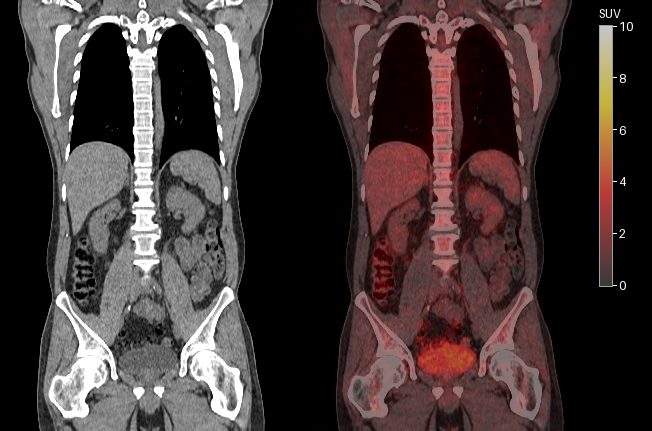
18F-FDG PET/CT, coronal slice; CT on the left, PET fused with CT on the right.
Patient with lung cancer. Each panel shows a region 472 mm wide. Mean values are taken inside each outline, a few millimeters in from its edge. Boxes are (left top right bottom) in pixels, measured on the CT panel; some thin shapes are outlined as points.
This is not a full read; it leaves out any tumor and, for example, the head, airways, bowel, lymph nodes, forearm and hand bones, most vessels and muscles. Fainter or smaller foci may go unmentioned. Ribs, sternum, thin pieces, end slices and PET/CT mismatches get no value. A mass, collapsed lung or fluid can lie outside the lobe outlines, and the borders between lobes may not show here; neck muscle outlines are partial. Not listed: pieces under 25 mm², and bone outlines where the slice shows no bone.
The plane lies in the back part of the trunk.
Right adrenal: (124 172 128 185). The bladder is at (119 347 176 372), SUV up to 5.1 here. The left kidney is at (166 186 204 233), mean SUV 1.8. The right kidney is at (89 199 120 254), mean SUV 1.6. The liver is at (66 142 127 233), mean SUV 1.9. The lower lobe of the left lung is at (158 52 218 168), mean SUV 0.5. The lower lobe of the right lung is at (70 71 132 160), mean SUV 0.5. Upper lobe of the left lung, (158 26 210 91), mean SUV 0.5. Upper lobe of the right lung, (79 24 128 85), mean SUV 0.4. Spleen, (169 150 220 203), mean SUV 1.7. Aorta: (154 77 164 147). Left iliac artery at (154 283 162 295) and (168 307 172 319). Right iliac artery at (123 305 129 314). Left iliac vein: (140 285 153 295) and (172 324 179 338). The right iliac vein is at (129 281 137 301) and (117 319 123 331). Left paraspinal muscles, (147 0 164 16), mean SUV 1.0. The right paraspinal muscles are at (119 0 137 20), mean SUV 0.9. Left gluteus medius (225 302 243 359): mean SUV 1.0. The right gluteus medius is at (48 309 64 376), mean SUV 0.8. The left gluteus minimus is at (215 311 232 361), mean SUV 0.9. The right gluteus minimus is at (58 317 76 374), mean SUV 1.1. Left iliopsoas muscle, outline 166,251 177,264 186,281 186,289 193,311 206,307 219,292 214,308 201,320 196,329 193,330 193,333 187,338 180,336 171,316 168,298 166,297 163,280 163,259, mean SUV 0.9. Right iliopsoas muscle, outline 121,245 125,245 129,264 128,289 118,325 111,338 105,342 87,323 77,316 77,313 74,312 73,304 83,313 97,315 100,312 105,275 110,262, mean SUV 0.9. Left iliac bone and acetabulum, outline 226,287 232,290 232,299 222,307 218,315 212,335 214,348 211,351 198,353 193,359 188,359 186,372 183,376 180,376 181,350 216,306 222,290, mean SUV 1.3. The left pubis is at (153 386 162 396). The right iliac bone and acetabulum are at outline 60,292 64,292 76,316 103,341 109,350 115,367 115,379 111,378 110,367 106,364 102,366 99,361 80,359 80,356 77,355 79,343 74,326 64,311 55,304 55,298, mean SUV 1.3. Right pubis at (133 386 143 398). Left clavicle at (207 0 223 8). Right clavicle, (60 0 79 10), mean SUV 0.6. Left femur (190 350 242 419): mean SUV 0.8. The right femur is at (49 356 106 417), mean SUV 0.8. Left scapula outline 222,19 225,21 228,31 237,45 242,85 236,110 234,108 235,86 226,43 224,37 215,31 215,24 and (226 0 240 5): mean SUV 1.1. Right scapula outline 59,21 70,24 70,29 61,37 58,45 56,96 59,115 54,117 52,105 54,98 55,30 and (42 0 59 5): mean SUV 1.0. Vertebrae (parts of 16 levels), (138 0 145 6) and (137 11 148 21) and (119 15 139 33) and (143 17 162 31) and (130 32 136 42) and (146 32 152 50) and (130 49 152 65) and (132 67 150 81) and (132 82 150 96) and (133 99 150 113) and (132 114 151 128) and (132 131 151 147) and (135 150 150 166) and (135 169 150 183) and (135 189 151 205) and (132 210 156 229) and (132 234 159 254) and (135 260 157 267), mean SUV 2.3. The right ribs are at (89 17 118 27) and (123 32 128 38) and (79 34 89 46) and (127 45 131 55) and (74 54 80 65) and (74 71 78 81) and (71 92 76 104) and (69 116 73 130) and (65 144 69 160) and (62 184 64 200). Left ribs at (180 13 188 20) and (162 19 173 27) and (197 30 206 44) and (154 32 160 40) and (152 47 156 55) and (206 51 212 63) and (210 69 215 81) and (213 86 218 98) and (215 103 219 117) and (217 126 221 140) and (219 152 223 166) and (224 186 226 198).
Increased uptake in or close to the bladder lies at (120 358 123 363), (126 354 136 359) and (144 347 173 368); brightest of these: SUV up to 5.1 here.